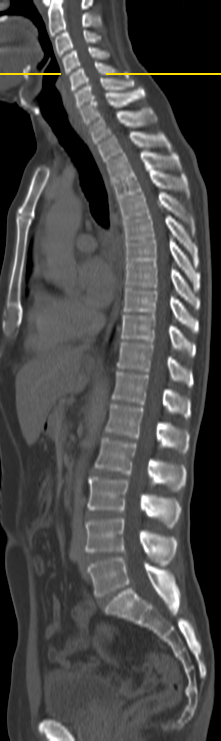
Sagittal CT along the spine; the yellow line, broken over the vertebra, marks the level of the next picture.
The slice is at C5.
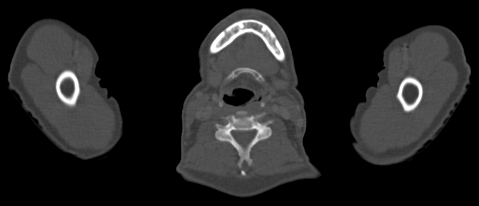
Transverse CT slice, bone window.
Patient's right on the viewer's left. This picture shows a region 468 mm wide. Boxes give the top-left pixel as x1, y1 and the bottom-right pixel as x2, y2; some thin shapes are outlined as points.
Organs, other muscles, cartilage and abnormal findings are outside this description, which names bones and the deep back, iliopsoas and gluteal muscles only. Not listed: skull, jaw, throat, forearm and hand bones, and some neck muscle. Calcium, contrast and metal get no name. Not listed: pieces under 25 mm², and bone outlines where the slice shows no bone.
C5 at outline 263,112 257,122 262,124 271,120 267,126 271,134 250,147 250,165 243,160 238,166 240,156 237,149 228,140 215,137 218,129 215,124 225,126 229,122 225,118 229,115 245,118. Left humerus: x1=397 y1=76 x2=422 y2=112. Right humerus: x1=56 y1=69 x2=79 y2=107. Left paraspinal muscles (part): x1=254 y1=150 x2=267 y2=166. The right paraspinal muscles (part) are at x1=215 y1=156 x2=230 y2=168.